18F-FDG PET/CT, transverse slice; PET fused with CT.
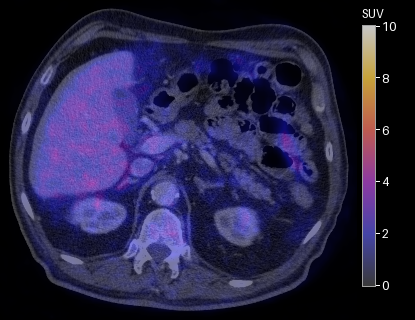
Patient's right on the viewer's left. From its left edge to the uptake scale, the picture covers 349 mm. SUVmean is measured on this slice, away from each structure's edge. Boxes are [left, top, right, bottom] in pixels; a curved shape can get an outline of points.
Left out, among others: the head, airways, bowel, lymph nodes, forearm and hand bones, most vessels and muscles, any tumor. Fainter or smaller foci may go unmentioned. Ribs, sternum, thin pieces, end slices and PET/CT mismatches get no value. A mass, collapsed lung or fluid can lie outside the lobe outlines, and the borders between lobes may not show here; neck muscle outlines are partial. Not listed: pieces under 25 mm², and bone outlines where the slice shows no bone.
Abdomen.
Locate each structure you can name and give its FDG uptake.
The left adrenal is at [193, 176, 220, 192]. The right adrenal is at [118, 177, 137, 187]. The gallbladder is at [112, 88, 137, 133], mean SUV 2.3, similar to the liver. Left kidney, [215, 207, 257, 246], mean SUV 1.4, below the liver. The right kidney is at [72, 199, 125, 233], mean SUV 1.8, below the liver. The liver is at [29, 51, 134, 198], mean SUV 2.5. Pancreas outline 183,120 196,123 211,139 217,152 231,154 238,168 254,173 256,181 271,191 269,196 274,200 273,204 247,195 238,186 235,176 221,166 217,153 213,155 206,147 201,149 191,142 173,139 170,136: mean SUV 1.2, below the liver. Stomach with its contents [155, 67, 202, 116]: mean SUV 0.7, well below the liver. The aorta is at [152, 180, 177, 204], mean SUV 1.6, below the liver. The IVC is at [130, 159, 152, 176], mean SUV 2.2, similar to the liver. Portal or splenic vein, [138, 136, 172, 153] and [201, 150, 220, 173], mean SUV 2.4, similar to the liver. The left paraspinal muscles are at [163, 270, 225, 296], mean SUV 0.7. The right paraspinal muscles are at [86, 262, 149, 289], mean SUV 0.8. Vertebra [135, 210, 183, 278]: mean SUV 2.1. The right ribs are at [41, 67, 52, 84] and [21, 114, 29, 133] and [23, 194, 32, 218] and [124, 241, 136, 256] and [63, 256, 82, 263]. Left ribs: [317, 103, 323, 110] and [326, 142, 331, 161] and [303, 222, 320, 243] and [184, 246, 189, 258] and [230, 280, 249, 286].